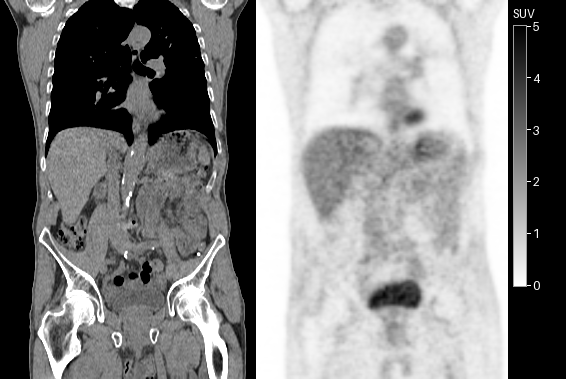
FDG PET/CT, coronal reformat; left: CT; right: PET, darker meaning more uptake.
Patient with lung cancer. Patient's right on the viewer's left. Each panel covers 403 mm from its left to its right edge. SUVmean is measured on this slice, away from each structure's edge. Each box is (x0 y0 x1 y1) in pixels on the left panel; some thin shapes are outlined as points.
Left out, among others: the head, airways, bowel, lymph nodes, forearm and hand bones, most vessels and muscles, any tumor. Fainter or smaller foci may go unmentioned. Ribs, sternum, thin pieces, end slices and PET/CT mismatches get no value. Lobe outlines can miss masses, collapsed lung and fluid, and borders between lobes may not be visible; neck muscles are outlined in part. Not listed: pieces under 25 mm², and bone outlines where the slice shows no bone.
The plane lies in the middle of the trunk.
Outlined structures:
- Left adrenal gland: (145 167 150 173)
- Right adrenal gland: (106 152 111 164)
- Urinary bladder: (113 289 163 314); peak SUV 4.9 in this picture
- Liver: (46 128 112 222) and (114 135 126 151); SUVmean about 2.3
- Left lower lobe: (149 58 216 151) and (140 51 158 63); SUVmean about 0.4
- Right lower lobe: (45 49 132 153); SUVmean about 0.4
- Left upper lobe: (134 0 200 68) and (154 73 169 89); SUVmean about 0.4
- Right upper lobe: (54 0 134 72); SUVmean about 0.3
- Spleen: (198 143 209 164); SUVmean about 1.9
- Stomach: (148 133 195 173); SUVmean about 2.2
- Myocardium: (154 113 159 119)
- Left atrium: (124 84 150 112); SUVmean about 1.8
- Aorta: (121 131 147 202) and (132 28 150 46); SUVmean about 1.9
- Left iliac artery: (137 240 158 247); SUVmean about 1.5
- Right iliac artery: (124 251 129 258) and (104 259 111 262)
- Left iliac vein: (121 235 143 252) and (165 266 170 279)
- Right common iliac vein: (110 236 123 252); SUVmean about 1.8
- Right iliac vein: (100 263 106 273)
- Inferior vena cava: (107 152 117 232) and (109 133 117 149); SUVmean about 1.7
- Pulmonary artery: (149 60 164 72); SUVmean about 1.7
- Left gluteus medius: (220 257 236 299); SUVmean about 0.8
- Right gluteus medius: (34 251 51 314); SUVmean about 1.0
- Left gluteus minimus: (209 253 222 305); SUVmean about 0.7
- Right gluteus minimus: (47 253 64 309); SUVmean about 0.7
- Left iliopsoas: outline 151,216 166,227 179,259 185,261 192,257 199,257 204,253 199,264 183,277 178,279 171,277 167,265 167,257 153,232 153,223 149,219; SUVmean about 0.8
- Right iliopsoas: (57 205 108 273); SUVmean about 0.8
- Left ilium and acetabulum: outline 217,235 223,236 224,243 216,250 211,259 208,273 203,281 202,294 186,294 181,299 176,299 172,306 173,314 170,316 167,309 167,293 172,283 190,274 200,264 211,249; SUVmean about 0.8
- Left inferior pubic (ischiopubic) ramus: (149 328 158 342); SUVmean about 0.8
- Right ilium and acetabulum: outline 43,227 46,227 56,249 61,251 61,254 71,263 91,276 100,296 103,322 99,322 96,318 92,322 92,317 93,315 95,317 97,312 93,305 92,309 92,306 84,299 78,299 77,297 69,299 66,294 68,283 62,266 57,262 53,253 39,239; SUVmean about 0.8
- Right inferior pubic (ischiopubic) ramus: (111 332 120 346)
- Left femur: (176 293 227 378); SUVmean about 0.5
- Right femur: (38 296 93 378); SUVmean about 0.5
- Left humerus: (201 0 227 8); SUVmean about 0.3
- Right humerus: (25 0 54 12); SUVmean about 0.5
- Right scapula: (40 6 53 16) and (65 0 71 1)
- Vertebra: (121 0 134 8)
- Right ribs: (66 9 76 16) and (57 23 64 29) and (52 36 58 44) and (49 51 54 59) and (47 68 53 76) and (47 83 51 93) and (45 101 50 115) and (43 128 47 142) and (41 156 44 170) and (47 189 50 196)
- Left ribs: (179 9 188 16) and (193 24 199 31) and (198 38 203 48) and (201 54 207 65) and (205 71 210 80) and (207 88 213 100) and (210 111 216 127) and (217 139 220 151) and (207 171 216 187)
On PET there is increased uptake at (115 285 162 305) and (150 287 154 290), in or next to the urinary bladder (brightest of these: peak SUV 4.9 in this picture).